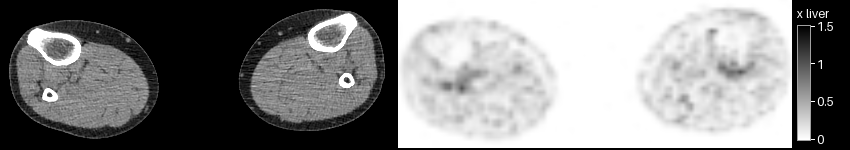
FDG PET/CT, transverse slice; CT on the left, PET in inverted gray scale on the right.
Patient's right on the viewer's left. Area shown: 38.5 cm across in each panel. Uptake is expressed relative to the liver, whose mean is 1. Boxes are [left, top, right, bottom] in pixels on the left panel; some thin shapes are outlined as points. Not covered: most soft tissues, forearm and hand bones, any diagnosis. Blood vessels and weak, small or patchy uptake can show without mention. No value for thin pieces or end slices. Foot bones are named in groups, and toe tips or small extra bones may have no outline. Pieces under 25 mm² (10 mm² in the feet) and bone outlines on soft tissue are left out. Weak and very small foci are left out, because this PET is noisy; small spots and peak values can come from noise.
The slice passes through the lower legs.
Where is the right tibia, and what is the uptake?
At [28, 28, 80, 65]; about 0.1 x liver.
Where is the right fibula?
At [42, 88, 57, 101].
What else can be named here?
Left tibia: [308, 13, 356, 52]; about 0.1 x liver
Left fibula: [339, 73, 354, 87]